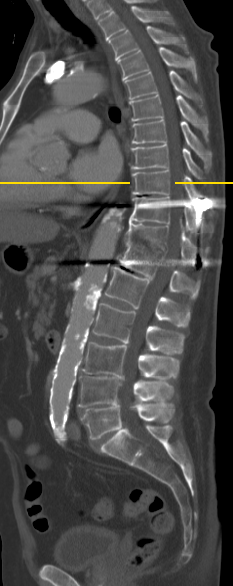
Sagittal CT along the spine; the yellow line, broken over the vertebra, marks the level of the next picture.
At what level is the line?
The slice is at T9.
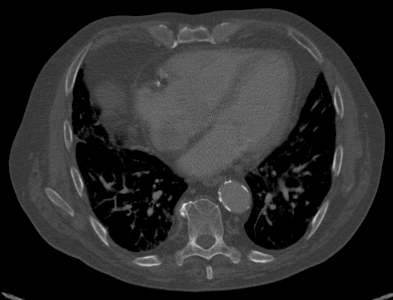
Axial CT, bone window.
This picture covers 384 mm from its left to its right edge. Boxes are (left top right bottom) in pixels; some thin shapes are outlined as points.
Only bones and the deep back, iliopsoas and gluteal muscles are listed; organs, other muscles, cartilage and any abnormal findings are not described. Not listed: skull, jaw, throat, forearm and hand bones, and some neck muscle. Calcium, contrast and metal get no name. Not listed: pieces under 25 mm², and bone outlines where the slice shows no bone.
Part of T8 at (207 265 212 278). T9 at (175 199 240 266). The left rib 5 is at (295 33 321 63). Left rib 6: (335 87 343 118). Left rib 7: (332 147 341 175). Left rib 8: (307 202 328 238). The left rib 9 is at (243 250 272 262). Right rib 5: outline 85,47 87,49 78,65 72,89 65,95 65,79 68,68. Right rib 6 at (64 120 72 149). Right rib 7: (71 168 83 196). The right rib 8 is at (90 217 109 246). Right rib 9: (135 255 162 266). The sternum is at (173 27 213 42). Right scapula: (46 188 73 214). Left paraspinal muscles: (215 259 254 278). Right paraspinal muscles at (159 259 203 280).